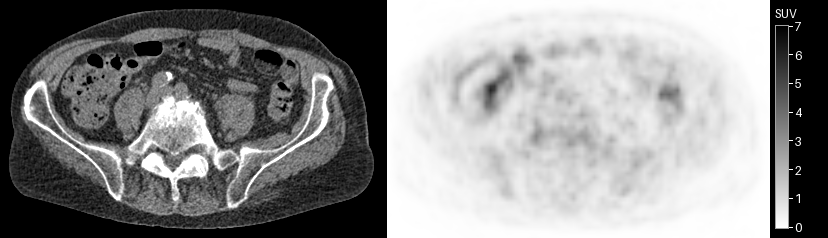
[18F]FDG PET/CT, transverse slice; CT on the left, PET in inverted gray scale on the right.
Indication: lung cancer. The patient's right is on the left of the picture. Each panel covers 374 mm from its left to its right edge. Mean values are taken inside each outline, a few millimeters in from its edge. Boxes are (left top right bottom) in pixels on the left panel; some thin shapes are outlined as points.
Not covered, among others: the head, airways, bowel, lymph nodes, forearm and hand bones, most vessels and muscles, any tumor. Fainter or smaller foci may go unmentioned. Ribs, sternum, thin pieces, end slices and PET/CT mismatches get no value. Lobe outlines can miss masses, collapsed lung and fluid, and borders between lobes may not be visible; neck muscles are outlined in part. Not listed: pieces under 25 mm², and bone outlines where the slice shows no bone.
Pelvis.
[{"structure": "left common iliac artery", "location": "(176 83 190 98)"}, {"structure": "right common iliac artery", "location": "(151 71 172 89)", "uptake": "SUVmean 1.9"}, {"structure": "left common iliac vein", "location": "(160 86 184 98)"}, {"structure": "right common iliac vein", "location": "(145 88 159 109)"}, {"structure": "left deep back muscles", "location": "(183 182 221 213)", "uptake": "SUVmean 0.8"}, {"structure": "right deep back muscles", "location": "(128 173 169 212)", "uptake": "SUVmean 0.8"}, {"structure": "left gluteus maximus", "location": "(259 190 281 201)"}, {"structure": "left gluteus medius", "location": "outline 334,111 338,111 343,125 336,152 319,166 297,173 275,186 257,189 257,180 270,168 324,135", "uptake": "SUVmean 0.8"}, {"structure": "right gluteus medius", "location": "outline 33,125 87,160 98,171 101,181 93,181 51,155 31,132", "uptake": "SUVmean 0.7"}, {"structure": "left iliopsoas", "location": "(217 94 253 135) and outline 307,100 307,118 295,138 275,147 254,146 253,140 289,130 299,119", "uptake": "SUVmean 1.0"}, {"structure": "right psoas", "location": "(114 90 144 132)", "uptake": "SUVmean 1.0"}, {"structure": "left ilium", "location": "outline 314,73 324,73 332,80 332,89 326,99 329,113 326,125 313,138 263,167 250,183 247,198 236,207 228,207 227,190 236,176 243,148 276,150 295,139 304,129 310,112", "uptake": "SUVmean 1.2"}, {"structure": "right ilium", "location": "outline 39,79 44,79 47,85 53,115 74,139 113,151 118,156 124,188 121,199 111,195 102,174 89,159 26,118 23,109 25,94", "uptake": "SUVmean 1.0"}, {"structure": "sacrum", "location": "(213 150 241 170) and (127 153 135 164)", "uptake": "SUVmean 1.4"}, {"structure": "vertebra", "location": "(128 97 216 153) and outline 157,159 171,173 183,162 195,162 201,176 180,176 176,180 179,195 174,199 170,177 145,169 145,165", "uptake": "SUVmean 1.8"}]
There is increased uptake outside the named organs at (99 80 113 104) (peak SUV 6.0 in this picture).